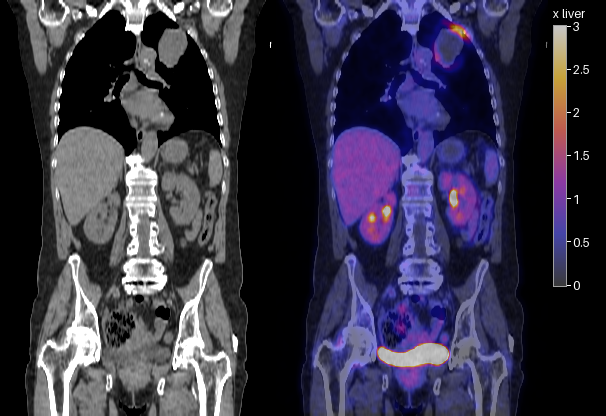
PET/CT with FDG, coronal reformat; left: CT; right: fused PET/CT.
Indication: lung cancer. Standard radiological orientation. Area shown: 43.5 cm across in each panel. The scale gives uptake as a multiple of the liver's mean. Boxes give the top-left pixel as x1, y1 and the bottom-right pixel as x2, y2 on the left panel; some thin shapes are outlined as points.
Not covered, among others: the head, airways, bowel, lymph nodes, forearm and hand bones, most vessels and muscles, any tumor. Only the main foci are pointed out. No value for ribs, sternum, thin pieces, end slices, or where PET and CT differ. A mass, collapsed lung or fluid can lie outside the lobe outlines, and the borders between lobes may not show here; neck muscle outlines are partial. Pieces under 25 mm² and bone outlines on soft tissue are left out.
The plane lies in the middle of the trunk.
Outlined structures:
Left adrenal gland: x1=159 y1=163 x2=163 y2=168
Right adrenal gland: x1=119 y1=172 x2=121 y2=180 and x1=114 y1=181 x2=117 y2=187
Urinary bladder: x1=104 y1=341 x2=169 y2=362; peak above 3 times the liver's mean, the top of the scale
Left kidney: x1=161 y1=172 x2=200 y2=224; mean uptake 1.1 times the liver's
Right kidney: x1=84 y1=203 x2=116 y2=243 and x1=108 y1=194 x2=119 y2=205; mean uptake 1.3 times the liver's
Liver: x1=56 y1=128 x2=124 y2=224; here 1.0 times the whole liver's mean
Left lower lobe: x1=158 y1=84 x2=218 y2=143; mean uptake 0.2 times the liver's
Right lower lobe: x1=58 y1=84 x2=136 y2=155; mean uptake 0.2 times the liver's
Left upper lobe: x1=155 y1=41 x2=210 y2=102 and x1=141 y1=13 x2=170 y2=49; mean uptake 0.3 times the liver's
Right upper lobe: x1=61 y1=13 x2=134 y2=96; mean uptake 0.2 times the liver's
Pancreas: x1=189 y1=166 x2=197 y2=174
Spleen: x1=208 y1=150 x2=221 y2=187; mean uptake 0.7 times the liver's
Stomach: x1=161 y1=138 x2=187 y2=162; mean uptake 0.4 times the liver's
Myocardium: x1=157 y1=113 x2=172 y2=127
Left atrium: x1=125 y1=91 x2=160 y2=121; mean uptake 0.7 times the liver's
Aorta: x1=141 y1=131 x2=157 y2=159 and x1=141 y1=50 x2=155 y2=65; mean uptake 0.7 times the liver's
Left iliac vein: x1=171 y1=294 x2=173 y2=299
Right iliac vein: x1=106 y1=285 x2=115 y2=299
Inferior vena cava: x1=131 y1=119 x2=137 y2=127
Pulmonary artery: x1=148 y1=72 x2=160 y2=80 and x1=123 y1=84 x2=135 y2=90
Left gluteus medius: x1=205 y1=272 x2=228 y2=346; mean uptake 0.2 times the liver's
Right gluteus medius: x1=42 y1=266 x2=69 y2=343; mean uptake 0.3 times the liver's
Left gluteus minimus: x1=198 y1=303 x2=212 y2=349
Right gluteus minimus: outline 71,291 74,291 76,300 74,318 62,337 59,337 58,340 51,340 51,338 55,338 59,334 65,324 68,310 70,309
Left psoas: x1=158 y1=210 x2=172 y2=259
Left iliacus: x1=183 y1=272 x2=198 y2=299
Right iliopsoas: x1=79 y1=266 x2=100 y2=306; mean uptake 0.3 times the liver's
Right psoas: x1=111 y1=210 x2=124 y2=262; mean uptake 0.3 times the liver's
Left ilium and acetabulum: outline 205,260 210,260 212,268 207,275 206,284 199,297 197,307 198,331 204,346 189,346 183,353 184,359 187,360 187,365 184,368 180,368 179,365 177,368 173,368 174,347 179,334 180,316 186,303 189,300 193,300 198,293 199,278; mean uptake 0.2 times the liver's
Left inferior pubic (ischiopubic) ramus: x1=157 y1=378 x2=164 y2=393
Right ilium and acetabulum: x1=68 y1=253 x2=99 y2=362; mean uptake 0.5 times the liver's
Right inferior pubic (ischiopubic) ramus: x1=106 y1=375 x2=111 y2=390
Sacrum: x1=126 y1=285 x2=162 y2=293
Left clavicle: x1=174 y1=3 x2=182 y2=12
Right clavicle: x1=87 y1=6 x2=96 y2=15
Left femur: x1=183 y1=344 x2=230 y2=415; mean uptake 0.2 times the liver's
Right femur: x1=38 y1=332 x2=94 y2=415; mean uptake 0.3 times the liver's
Left humerus: x1=207 y1=0 x2=231 y2=18; mean uptake 0.2 times the liver's
Right humerus: x1=40 y1=0 x2=68 y2=27; mean uptake 0.2 times the liver's
Left scapula: x1=194 y1=3 x2=198 y2=8
Right scapula: x1=73 y1=13 x2=80 y2=18
Vertebrae (parts of 9 levels): x1=111 y1=0 x2=157 y2=12 and x1=127 y1=13 x2=143 y2=27 and x1=131 y1=28 x2=137 y2=30 and x1=134 y1=172 x2=150 y2=177 and x1=126 y1=181 x2=156 y2=199 and x1=127 y1=203 x2=154 y2=221 and x1=150 y1=222 x2=158 y2=234 and x1=130 y1=225 x2=136 y2=234 and x1=150 y1=235 x2=163 y2=252 and x1=127 y1=238 x2=137 y2=252 and x1=124 y1=260 x2=163 y2=281; mean uptake 0.6 times the liver's
Right ribs: x1=99 y1=0 x2=113 y2=18 and x1=121 y1=9 x2=124 y2=15 and x1=76 y1=34 x2=83 y2=43 and x1=67 y1=53 x2=71 y2=58 and x1=60 y1=72 x2=64 y2=80 and x1=57 y1=88 x2=61 y2=96 and x1=55 y1=103 x2=58 y2=112 and x1=55 y1=116 x2=58 y2=127 and x1=54 y1=134 x2=57 y2=146 and x1=52 y1=160 x2=55 y2=168 and x1=56 y1=188 x2=58 y2=199
Left ribs: outline 157,0 159,0 160,3 164,3 164,5 168,9 168,12 171,13 171,15 173,16 174,21 172,21 172,19 169,18 168,15 165,15 164,12 161,12 and x1=147 y1=9 x2=149 y2=15 and x1=188 y1=31 x2=195 y2=40 and x1=201 y1=50 x2=206 y2=58 and x1=208 y1=69 x2=212 y2=77 and x1=213 y1=84 x2=216 y2=93 and x1=216 y1=100 x2=219 y2=108 and x1=217 y1=116 x2=222 y2=124 and x1=220 y1=134 x2=224 y2=146 and x1=224 y1=156 x2=228 y2=165 and x1=222 y1=181 x2=225 y2=193
Increased uptake in or close to the left kidney lies at x1=173 y1=191 x2=182 y2=205; peak above 3 times the liver's mean, the top of the scale. Increased uptake in or close to the right kidney lies at x1=92 y1=213 x2=99 y2=221 and x1=106 y1=206 x2=114 y2=221; brightest of these: peak above 3 times the liver's mean, the top of the scale.
There is a focus of increased uptake in the lower neck or upper chest, left of the midline, next to a left rib and the left upper lobe (peak uptake 2.9 times the liver's mean), at x1=173 y1=22 x2=192 y2=40.